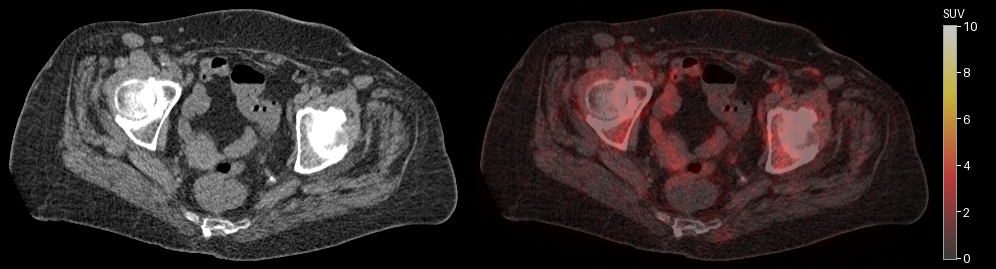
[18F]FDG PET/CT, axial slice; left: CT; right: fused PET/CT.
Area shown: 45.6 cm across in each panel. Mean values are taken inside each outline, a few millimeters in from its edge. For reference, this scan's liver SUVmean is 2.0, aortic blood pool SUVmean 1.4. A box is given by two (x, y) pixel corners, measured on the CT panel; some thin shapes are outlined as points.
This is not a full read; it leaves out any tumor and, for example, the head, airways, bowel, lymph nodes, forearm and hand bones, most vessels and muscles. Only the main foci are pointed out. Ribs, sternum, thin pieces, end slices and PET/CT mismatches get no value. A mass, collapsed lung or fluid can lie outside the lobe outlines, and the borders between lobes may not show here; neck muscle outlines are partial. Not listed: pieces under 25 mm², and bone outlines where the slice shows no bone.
Pelvic level.
Left external iliac or femoral artery: (311, 85)-(321, 95). The right external iliac or femoral artery is at (158, 55)-(168, 64). The left external iliac or femoral vein is at (294, 90)-(310, 104). The right external iliac or femoral vein is at (168, 62)-(181, 78). The left gluteus maximus is at outline (383, 182) (390, 182) (391, 189) (379, 203) (276, 234) (254, 231) (260, 219) (292, 202) (312, 196) (359, 192), SUVmean 0.5. Right gluteus maximus, outline (68, 136) (74, 136) (89, 150) (120, 162) (153, 182) (176, 205) (184, 223) (171, 226) (72, 171) (63, 157) (63, 145), SUVmean 0.6. Left gluteus medius outline (386, 121) (399, 125) (402, 144) (381, 180) (353, 189) (329, 187) (315, 191) (317, 185) (334, 184) (358, 173) (371, 158) (380, 127): SUVmean 0.6. The right gluteus medius is at (75, 70)-(97, 141), SUVmean 0.7. Left gluteus minimus outline (372, 110) (376, 113) (376, 123) (364, 157) (347, 171) (329, 175) (332, 168) (342, 164) (359, 146) (366, 119): SUVmean 0.7. Right gluteus minimus outline (100, 71) (100, 101) (124, 137) (109, 134) (92, 109) (91, 87): SUVmean 0.8. Left iliopsoas, (311, 87)-(358, 107), SUVmean 1.2. The right iliopsoas is at (129, 50)-(162, 75), SUVmean 1.0. Left ilium and acetabulum, (294, 107)-(347, 172), SUVmean 1.8. Right ilium and acetabulum (118, 78)-(182, 149): SUVmean 1.8. The coccyx or lowest sacrum is at outline (186, 212) (194, 213) (200, 221) (206, 218) (222, 219) (236, 224) (247, 219) (250, 224) (238, 227) (233, 232) (212, 229) (206, 237) (202, 225) (189, 220), SUVmean 0.6. The left femur is at (322, 123)-(347, 147). Right femur, (114, 75)-(155, 120), SUVmean 1.2.